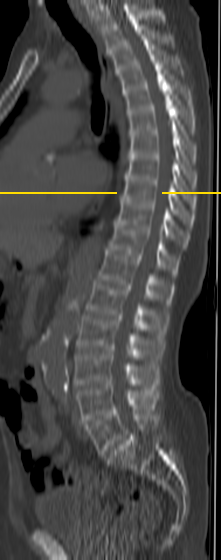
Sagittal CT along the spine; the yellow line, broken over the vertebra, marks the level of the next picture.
The line crosses the T9 vertebral body.
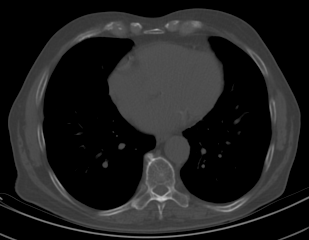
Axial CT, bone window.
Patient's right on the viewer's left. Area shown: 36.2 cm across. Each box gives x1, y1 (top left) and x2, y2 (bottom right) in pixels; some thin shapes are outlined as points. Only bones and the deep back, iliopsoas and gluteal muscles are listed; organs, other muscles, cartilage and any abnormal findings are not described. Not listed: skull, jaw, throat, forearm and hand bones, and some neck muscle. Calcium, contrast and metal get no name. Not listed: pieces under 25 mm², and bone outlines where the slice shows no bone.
[{"structure": "part of T8", "location": "x1=157 y1=203 x2=164 y2=214"}, {"structure": "T9 vertebra", "location": "x1=135 y1=157 x2=187 y2=209"}, {"structure": "left 6th rib", "location": "x1=249 y1=50 x2=267 y2=75"}, {"structure": "left 7th rib", "location": "x1=270 y1=100 x2=275 y2=123"}, {"structure": "left 8th rib", "location": "x1=265 y1=145 x2=273 y2=170"}, {"structure": "left 9th rib", "location": "outline 244,197 247,197 247,199 242,204 229,211 214,210 205,206 228,206"}, {"structure": "right 6th rib", "location": "x1=36 y1=74 x2=46 y2=105"}, {"structure": "right 7th rib", "location": "x1=38 y1=126 x2=44 y2=151"}, {"structure": "right 8th rib", "location": "x1=49 y1=172 x2=74 y2=204"}, {"structure": "right 9th rib", "location": "x1=99 y1=198 x2=137 y2=215"}, {"structure": "sternum", "location": "x1=143 y1=28 x2=163 y2=33"}, {"structure": "left deep back muscles", "location": "x1=165 y1=203 x2=202 y2=218"}, {"structure": "right deep back muscles", "location": "x1=123 y1=204 x2=156 y2=220"}]